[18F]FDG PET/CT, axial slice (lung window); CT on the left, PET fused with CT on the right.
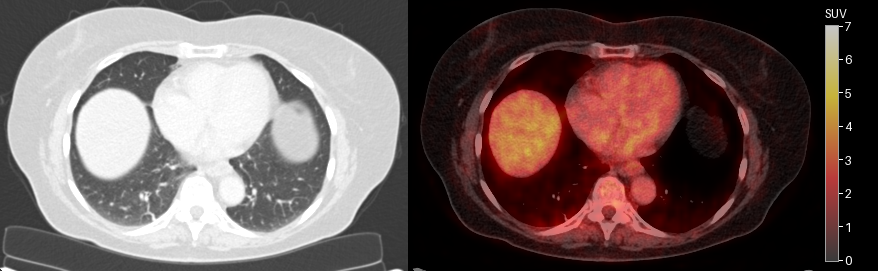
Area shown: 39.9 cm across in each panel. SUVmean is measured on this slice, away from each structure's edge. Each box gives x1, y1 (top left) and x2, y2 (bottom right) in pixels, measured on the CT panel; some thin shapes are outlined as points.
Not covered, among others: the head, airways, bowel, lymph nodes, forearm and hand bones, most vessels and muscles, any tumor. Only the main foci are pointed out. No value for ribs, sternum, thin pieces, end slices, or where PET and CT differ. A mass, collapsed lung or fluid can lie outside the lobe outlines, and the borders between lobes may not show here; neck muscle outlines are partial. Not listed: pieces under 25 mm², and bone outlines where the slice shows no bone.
Lower chest and upper abdomen.
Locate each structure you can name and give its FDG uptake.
The liver is at x1=78 y1=91 x2=147 y2=176, SUVmean about 3.5. Left lower lobe, x1=227 y1=98 x2=331 y2=231, SUVmean about 0.4, well below the liver. Right lower lobe x1=70 y1=105 x2=195 y2=225 and x1=145 y1=105 x2=151 y2=110: SUVmean about 1.0, well below the liver. Right middle lobe, x1=78 y1=51 x2=178 y2=104, SUVmean about 0.6, well below the liver. Left upper lobe, outline 255,54 274,58 309,88 314,97 282,104 270,74 260,62 251,59, SUVmean about 0.4, well below the liver. The myocardium is at outline 241,63 258,66 266,75 269,113 254,139 246,144 233,145 231,143 246,134 258,119 262,97 258,78 250,71 238,71 230,78 212,127 205,115 222,75 231,66, SUVmean about 2.2, below the liver. The left atrium is at x1=207 y1=131 x2=230 y2=154, SUVmean about 3.5, similar to the liver. The right atrium is at x1=153 y1=95 x2=203 y2=150, SUVmean about 2.4, below the liver. The left ventricle is at x1=213 y1=71 x2=261 y2=142, SUVmean about 2.7, below the liver. Right ventricle, x1=171 y1=63 x2=230 y2=117, SUVmean about 2.4, below the liver. The aorta is at x1=219 y1=177 x2=243 y2=204, SUVmean about 2.4, below the liver. Left deep back muscles, x1=199 y1=226 x2=241 y2=247, SUVmean about 1.4. Right deep back muscles x1=150 y1=225 x2=189 y2=242: SUVmean about 1.5. The sternum is at x1=186 y1=45 x2=220 y2=56. Vertebrae (parts of two levels) at x1=178 y1=177 x2=221 y2=227 and x1=182 y1=218 x2=206 y2=237. Right ribs at x1=98 y1=54 x2=120 y2=68 and x1=67 y1=91 x2=80 y2=113 and x1=64 y1=134 x2=69 y2=156 and x1=68 y1=181 x2=89 y2=210 and outline 177,201 180,205 179,209 164,226 146,233 128,233 150,225 164,215. Left ribs at x1=293 y1=69 x2=312 y2=87 and x1=325 y1=108 x2=335 y2=134 and x1=327 y1=158 x2=334 y2=179 and x1=298 y1=200 x2=320 y2=224 and outline 215,204 231,221 252,234 248,236 227,230 213,210.